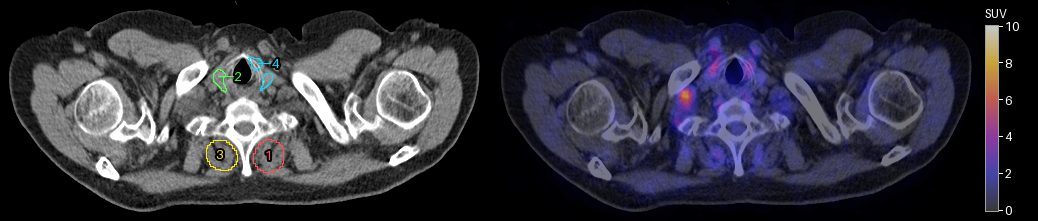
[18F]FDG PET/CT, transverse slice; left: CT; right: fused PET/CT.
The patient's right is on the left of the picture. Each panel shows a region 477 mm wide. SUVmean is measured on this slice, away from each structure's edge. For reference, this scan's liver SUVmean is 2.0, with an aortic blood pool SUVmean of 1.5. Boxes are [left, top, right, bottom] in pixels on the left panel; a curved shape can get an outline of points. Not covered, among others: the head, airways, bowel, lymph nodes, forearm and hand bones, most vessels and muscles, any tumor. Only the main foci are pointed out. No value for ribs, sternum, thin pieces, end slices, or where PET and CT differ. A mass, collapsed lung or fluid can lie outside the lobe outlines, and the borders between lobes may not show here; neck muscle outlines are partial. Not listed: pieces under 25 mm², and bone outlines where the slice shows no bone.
The slice passes through the thoracic inlet.
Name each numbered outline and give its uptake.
1: left paraspinal muscles, mean SUV 1.4
2: right lobe of the thyroid
3: right paraspinal muscles, mean SUV 1.8
4: left lobe of the thyroid
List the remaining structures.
Left clavicle: outline 294,72 304,74 313,82 352,141 341,142 331,134 293,83; mean SUV 0.3
Right clavicle: [175, 60, 208, 98] and [155, 127, 167, 141]; mean SUV 0.8
Left humerus: [376, 71, 430, 129]; mean SUV 0.4
Right humerus: [74, 80, 122, 136]; mean SUV 0.3
Left scapula: [344, 96, 388, 140] and [390, 146, 416, 165]; mean SUV 0.4
Right scapula: [106, 106, 156, 144] and [95, 157, 118, 179]; mean SUV 0.4
Vertebrae (parts of two levels): [227, 97, 257, 110] and outline 255,113 269,122 280,120 286,130 267,133 252,145 248,154 251,172 246,175 240,148 228,136 217,133 201,135 201,131 206,125 219,124 227,114 251,116; mean SUV 1.2
Right rib: [186, 117, 211, 133]
Left rib: [280, 114, 297, 126]
There is a focus of increased uptake in the lower neck, right of the midline, next to the right clavicle (SUV up to 7.5 here), at [185, 88, 201, 111]. Focal uptake in the lower neck, right of the midline, next to the right lobe of the thyroid, at [215, 46, 228, 76]: SUV up to 4.6 here. Focal uptake at the edge of the left lobe of the thyroid, at [252, 61, 261, 76]: SUV up to 3.5 here.